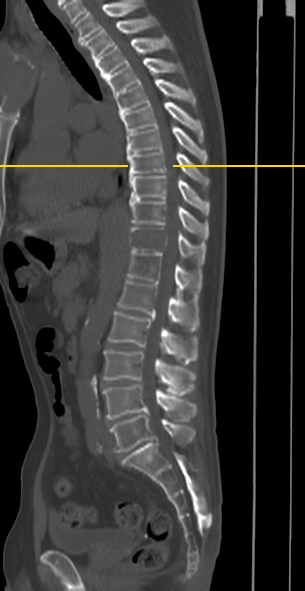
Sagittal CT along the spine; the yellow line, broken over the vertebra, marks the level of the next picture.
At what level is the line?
Level: T8.
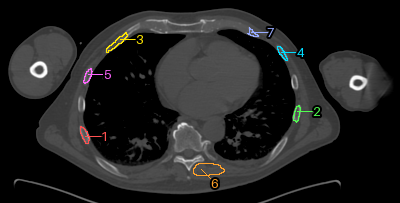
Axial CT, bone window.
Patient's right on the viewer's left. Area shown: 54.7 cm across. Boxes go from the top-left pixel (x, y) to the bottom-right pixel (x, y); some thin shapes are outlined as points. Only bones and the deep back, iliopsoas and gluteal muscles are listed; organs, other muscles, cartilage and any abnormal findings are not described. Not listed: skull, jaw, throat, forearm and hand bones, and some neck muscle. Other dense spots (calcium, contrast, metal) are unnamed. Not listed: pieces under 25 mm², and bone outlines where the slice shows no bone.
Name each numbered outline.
1: right rib 7
2: left rib 7
3: right rib 4
4: left rib 5
5: right rib 5
6: left paraspinal muscles
7: left rib 4
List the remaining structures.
T8: (173, 124) to (203, 151) and (174, 156) to (203, 170)
Left rib 6: (291, 74) to (297, 89)
Left rib 8: outline (285, 137) (286, 141) (282, 149) (270, 161) (261, 166) (270, 158) (272, 151) (279, 141)
Left rib 9: (202, 150) to (214, 159)
Right rib 6: (78, 96) to (84, 111)
Right rib 8: outline (96, 157) (110, 163) (120, 173) (126, 175) (127, 177) (123, 177) (122, 175) (118, 175) (105, 169) (98, 163)
Right rib 9: (163, 155) to (171, 161)
Sternum: (167, 21) to (201, 32)
Left humerus: (349, 75) to (367, 90)
Right humerus: (29, 60) to (47, 78)
Right paraspinal muscles: (156, 164) to (185, 179)